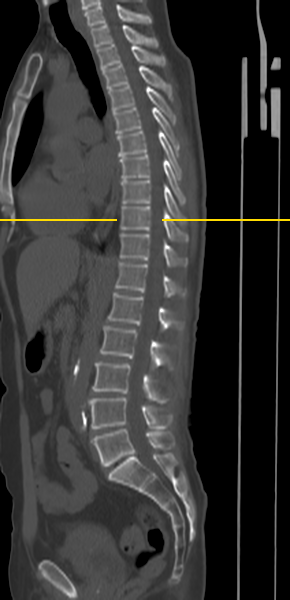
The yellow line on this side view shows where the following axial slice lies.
The slice is at T10.
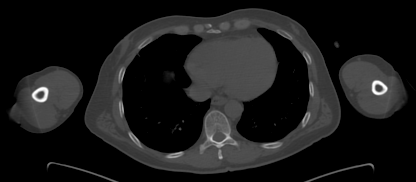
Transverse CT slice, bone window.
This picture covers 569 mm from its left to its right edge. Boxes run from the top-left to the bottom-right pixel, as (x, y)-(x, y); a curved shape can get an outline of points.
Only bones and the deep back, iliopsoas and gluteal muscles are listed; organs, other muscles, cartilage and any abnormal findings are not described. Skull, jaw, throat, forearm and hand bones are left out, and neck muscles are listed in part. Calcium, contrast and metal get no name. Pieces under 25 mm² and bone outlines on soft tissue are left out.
| Structure | Location |
|---|---|
| part of T9 | (218, 149)-(222, 158) |
| T10 vertebra | (199, 111)-(238, 153) |
| left 6th rib | (277, 30)-(292, 39) |
| left 7th rib | (303, 52)-(310, 64) |
| left 8th rib | (309, 82)-(313, 96) |
| left 9th rib | (301, 112)-(309, 126) |
| left 10th rib | (261, 142)-(282, 147) |
| right 6th rib | (138, 38)-(151, 49) |
| right 7th rib | (118, 67)-(124, 83) |
| right 8th rib | (119, 101)-(123, 117) |
| right 9th rib | (128, 132)-(141, 147) |
| right 10th rib | (167, 152)-(183, 157) |
| left humerus | (371, 80)-(387, 95) |
| right humerus | (31, 86)-(48, 102) |
| left deep back muscles | (224, 146)-(260, 160) |
| right deep back muscles | (186, 148)-(217, 164) |